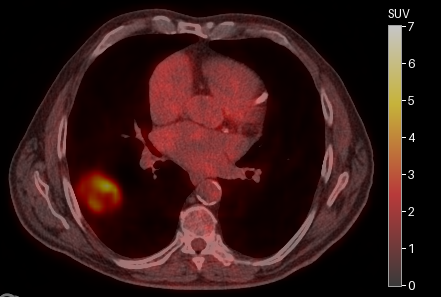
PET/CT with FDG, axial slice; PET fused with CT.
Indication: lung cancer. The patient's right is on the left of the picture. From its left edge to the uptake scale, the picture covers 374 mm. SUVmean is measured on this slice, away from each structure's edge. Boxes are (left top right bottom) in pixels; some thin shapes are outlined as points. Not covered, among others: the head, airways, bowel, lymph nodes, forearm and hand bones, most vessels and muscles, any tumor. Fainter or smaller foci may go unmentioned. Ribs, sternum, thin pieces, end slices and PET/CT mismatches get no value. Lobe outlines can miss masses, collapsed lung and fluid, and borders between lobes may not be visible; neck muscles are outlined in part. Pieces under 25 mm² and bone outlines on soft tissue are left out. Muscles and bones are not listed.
The slice passes through the chest.
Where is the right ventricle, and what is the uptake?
At (203 58 261 108); SUVmean 1.6.
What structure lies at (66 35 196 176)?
Right middle lobe, SUVmean 0.4.
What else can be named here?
Aorta: (185 95 218 123) and (197 180 221 203); SUVmean 1.7
Left lower lobe: (220 120 324 256); SUVmean 0.4
Left upper lobe: (211 40 322 159); SUVmean 0.3
Right atrium: (148 57 190 120); SUVmean 1.9
Right lower lobe: (80 158 193 257) and (71 175 79 186); SUVmean 0.5
Myocardium: (229 100 265 126)
Left atrium: (165 124 233 169); SUVmean 1.7
There is a focus of increased uptake in the right lung field, in or next to the right lower lobe (peak SUV 5.8 in this picture), at (92 177 117 199). There is a focus of increased uptake in the right lung field (peak SUV 3.9 in this picture), at (89 199 99 208).